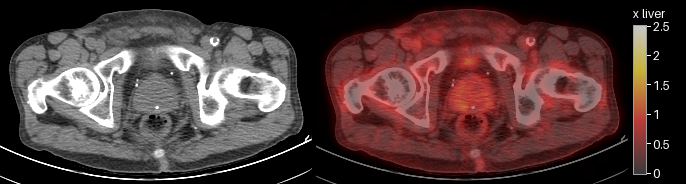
[18F]FDG PET/CT, axial slice; CT on the left, PET fused with CT on the right.
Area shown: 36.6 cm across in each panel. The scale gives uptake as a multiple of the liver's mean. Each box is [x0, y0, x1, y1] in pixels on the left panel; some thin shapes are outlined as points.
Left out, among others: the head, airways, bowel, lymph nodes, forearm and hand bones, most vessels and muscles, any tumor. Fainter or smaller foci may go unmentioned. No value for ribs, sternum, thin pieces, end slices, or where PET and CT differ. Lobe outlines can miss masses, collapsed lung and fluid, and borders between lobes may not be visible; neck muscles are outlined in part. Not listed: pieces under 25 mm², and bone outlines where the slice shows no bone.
Pelvis.
On this slice:
- Urinary bladder: [146, 52, 157, 68] and [148, 73, 157, 81]
- Left femoral artery: [210, 37, 219, 45]
- Right femoral artery: [86, 38, 94, 48]
- Left femoral vein: [201, 37, 211, 50]
- Right femoral vein: [94, 40, 105, 51]
- Left gluteus maximus: [175, 111, 290, 160]; mean uptake 0.4 times the liver's
- Right gluteus maximus: outline 28,116 45,125 69,129 98,141 125,143 135,148 140,157 126,159 75,151 38,141 28,131; mean uptake 0.4 times the liver's
- Right gluteus medius: [18, 70, 27, 89]
- Left iliopsoas: [225, 37, 254, 67]; mean uptake 0.4 times the liver's
- Right iliopsoas: [59, 40, 86, 59]; mean uptake 0.4 times the liver's
- Left acetabulum, superior pubic ramus and ischium: outline 163,46 180,47 202,60 206,68 205,86 217,89 227,101 219,123 213,125 201,120 198,69 194,65 189,70 180,69 161,49; mean uptake 0.3 times the liver's
- Right acetabulum, superior pubic ramus and ischium: outline 123,51 130,51 131,63 112,80 113,126 106,127 79,109 97,98 105,88 94,67; mean uptake 0.6 times the liver's
- Coccyx or lowest sacrum: [154, 150, 163, 156]
- Left femur: [212, 67, 284, 111]; mean uptake 0.3 times the liver's
- Right femur: [28, 67, 99, 112]; mean uptake 0.3 times the liver's